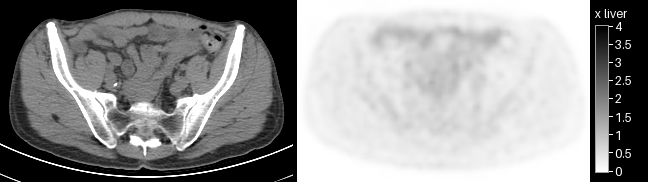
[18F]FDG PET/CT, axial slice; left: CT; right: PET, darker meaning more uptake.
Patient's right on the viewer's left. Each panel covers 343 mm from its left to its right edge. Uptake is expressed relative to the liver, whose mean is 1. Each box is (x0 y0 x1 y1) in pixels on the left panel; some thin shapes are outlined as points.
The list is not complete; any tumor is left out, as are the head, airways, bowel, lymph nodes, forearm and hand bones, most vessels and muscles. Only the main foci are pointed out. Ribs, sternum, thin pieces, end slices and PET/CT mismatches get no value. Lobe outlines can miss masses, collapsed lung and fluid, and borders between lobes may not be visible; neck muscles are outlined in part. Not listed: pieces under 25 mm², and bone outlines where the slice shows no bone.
Pelvic level.
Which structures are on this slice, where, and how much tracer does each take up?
[{"structure": "left iliac artery", "location": "(180 65 184 69)"}, {"structure": "right iliac artery", "location": "(107 65 113 72)"}, {"structure": "left iliac vein", "location": "(174 77 187 90)"}, {"structure": "right iliac vein", "location": "(105 73 115 85)"}, {"structure": "left deep back muscles", "location": "(150 146 171 157)"}, {"structure": "right deep back muscles", "location": "(117 141 140 157)", "uptake": "mean uptake 0.4 times the liver's"}, {"structure": "left gluteus maximus", "location": "outline 253,118 258,118 260,125 251,135 201,154 190,153 207,136", "uptake": "mean uptake 0.3 times the liver's"}, {"structure": "right gluteus maximus", "location": "outline 31,115 50,120 89,139 101,152 93,154 45,136 33,126", "uptake": "mean uptake 0.3 times the liver's"}, {"structure": "left gluteus medius", "location": "outline 259,51 264,53 267,60 267,100 256,111 207,130 209,119 247,83", "uptake": "mean uptake 0.3 times the liver's"}, {"structure": "right gluteus medius", "location": "outline 28,49 32,51 38,72 49,88 81,114 84,120 81,128 71,127 51,115 39,114 29,107 22,82 22,58", "uptake": "mean uptake 0.3 times the liver's"}, {"structure": "left gluteus minimus", "location": "outline 245,39 249,39 255,48 251,72 236,94 221,101 238,73", "uptake": "mean uptake 0.3 times the liver's"}, {"structure": "right gluteus minimus", "location": "outline 41,37 45,39 50,66 69,99 52,88 40,71 37,44", "uptake": "mean uptake 0.4 times the liver's"}, {"structure": "left iliopsoas", "location": "(184 38 232 92)", "uptake": "mean uptake 0.3 times the liver's"}, {"structure": "right iliopsoas", "location": "(66 52 106 89)", "uptake": "mean uptake 0.4 times the liver's"}, {"structure": "left ilium", "location": "outline 238,25 242,25 244,30 236,75 213,105 197,137 179,150 177,145 182,140 187,116 196,102 195,95 209,92 221,79", "uptake": "mean uptake 0.5 times the liver's"}, {"structure": "right ilium", "location": "outline 50,22 55,27 70,76 83,89 96,93 95,100 102,109 113,147 106,146 95,136 77,101 57,77 46,27", "uptake": "mean uptake 0.6 times the liver's"}, {"structure": "sacrum", "location": "(96 93 195 153)", "uptake": "mean uptake 0.6 times the liver's"}]